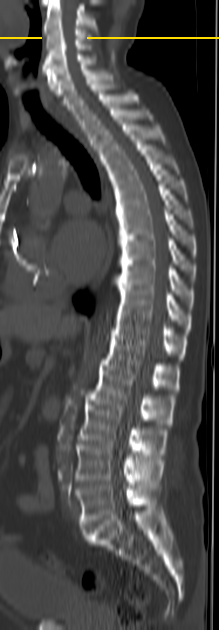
The yellow line on this side view shows where the following axial slice lies.
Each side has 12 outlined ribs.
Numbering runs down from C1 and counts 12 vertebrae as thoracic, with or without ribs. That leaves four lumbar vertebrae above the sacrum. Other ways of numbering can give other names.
The slice is at C3.
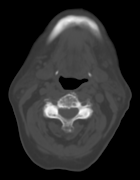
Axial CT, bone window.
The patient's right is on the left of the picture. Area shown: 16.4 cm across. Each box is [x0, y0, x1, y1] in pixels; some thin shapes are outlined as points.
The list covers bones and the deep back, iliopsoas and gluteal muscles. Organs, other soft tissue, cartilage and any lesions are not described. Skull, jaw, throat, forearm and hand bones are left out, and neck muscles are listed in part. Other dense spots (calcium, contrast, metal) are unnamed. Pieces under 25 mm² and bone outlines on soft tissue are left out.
C3 vertebra at [44, 93, 92, 131].